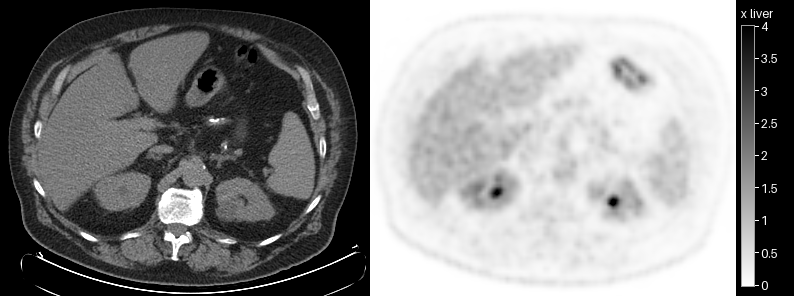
PET/CT with FDG, axial slice; left: CT; right: PET, darker meaning more uptake.
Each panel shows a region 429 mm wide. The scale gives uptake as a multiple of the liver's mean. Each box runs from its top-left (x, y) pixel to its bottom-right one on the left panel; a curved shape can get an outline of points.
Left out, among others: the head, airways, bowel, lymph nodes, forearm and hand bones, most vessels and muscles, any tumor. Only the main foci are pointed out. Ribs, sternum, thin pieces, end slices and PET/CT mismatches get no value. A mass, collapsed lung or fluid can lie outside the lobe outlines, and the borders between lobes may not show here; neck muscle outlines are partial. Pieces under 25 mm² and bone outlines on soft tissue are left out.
The slice passes through the abdomen.
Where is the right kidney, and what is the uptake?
At (95, 172) to (150, 210); mean uptake 1.7 times the liver's.
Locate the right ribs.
At (35, 121) to (40, 137) and (34, 179) to (43, 195) and (80, 232) to (95, 241) and (121, 233) to (138, 239).
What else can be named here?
Left ribs: (309, 105) to (320, 118) and (320, 139) to (325, 156) and (307, 196) to (320, 212) and (260, 234) to (280, 245) and (219, 239) to (235, 243)
Inferior vena cava: (150, 145) to (172, 154)
Left deep back muscles: (181, 242) to (249, 270); mean uptake 0.3 times the liver's
Stomach: (185, 65) to (225, 105) and (237, 124) to (243, 136); mean uptake 0.3 times the liver's
Right deep back muscles: (102, 238) to (168, 263); mean uptake 0.3 times the liver's
Right adrenal gland: (146, 154) to (160, 159)
Portal and splenic vein: (118, 117) to (156, 130); mean uptake 0.6 times the liver's
Spleen: (266, 111) to (314, 197); mean uptake 0.7 times the liver's
Aorta: (182, 161) to (206, 186); mean uptake 0.9 times the liver's
Vertebrae (parts of two levels): (159, 189) to (200, 225) and (163, 231) to (169, 236) and (186, 232) to (193, 242) and outline (168, 234) (171, 234) (175, 238) (184, 236) (188, 240) (178, 247) (175, 260) (172, 258) (173, 245) (169, 240) (165, 239)
Liver: (38, 32) to (209, 210); here 1.0 times the whole liver's mean
Left adrenal gland: (210, 154) to (232, 167)
Left kidney: (216, 177) to (274, 221); mean uptake 1.0 times the liver's
Increased uptake in or close to the left kidney lies at (237, 196) to (249, 208); peak above 4 times the liver's mean, the top of the scale. Increased uptake in or close to the right kidney lies at (105, 185) to (110, 191) and (120, 184) to (133, 198); highest among them: peak above 4 times the liver's mean, the top of the scale.
Further areas of uptake in the abdomen or pelvis: (245, 65) to (250, 73); peak uptake 2.4 times the liver's mean.